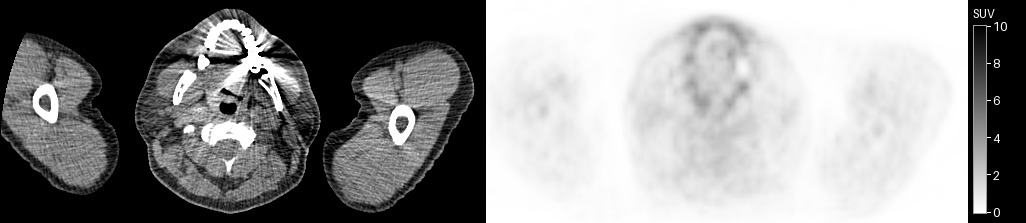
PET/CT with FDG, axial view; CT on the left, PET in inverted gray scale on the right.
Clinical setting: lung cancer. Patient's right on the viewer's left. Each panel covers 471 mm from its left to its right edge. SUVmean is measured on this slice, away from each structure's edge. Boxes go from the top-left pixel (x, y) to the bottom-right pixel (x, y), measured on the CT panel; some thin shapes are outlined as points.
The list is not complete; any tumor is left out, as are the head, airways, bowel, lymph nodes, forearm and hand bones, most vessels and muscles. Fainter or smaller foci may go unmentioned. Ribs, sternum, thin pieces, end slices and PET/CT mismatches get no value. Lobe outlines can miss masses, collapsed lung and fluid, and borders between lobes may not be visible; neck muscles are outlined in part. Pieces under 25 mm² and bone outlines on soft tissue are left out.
Level of the upper cervical spine.
[{"structure": "left humerus", "location": "(389, 104) to (414, 144)", "uptake": "SUVmean 0.9"}, {"structure": "right humerus", "location": "(33, 84) to (57, 122)", "uptake": "SUVmean 1.1"}, {"structure": "cervical vertebrae (parts of two levels)", "location": "(211, 122) to (251, 147) and (201, 124) to (213, 141) and (184, 125) to (194, 132) and (252, 130) to (254, 140) and (226, 159) to (233, 170)", "uptake": "SUVmean 2.1"}]
A focus of increased uptake lies at the level of the upper neck, over 4 cm in front of the spine, near the midline, at (210, 24) to (222, 33); peak SUV 4.6 in this picture. Focal uptake at the level of the upper neck, over 4 cm in front of the spine, at (240, 25) to (258, 43): peak SUV 4.1 in this picture. There is a focus of increased uptake at the level of the upper neck, right of the midline, in front of the spine (peak SUV 3.9 in this picture), at (209, 95) to (221, 106).